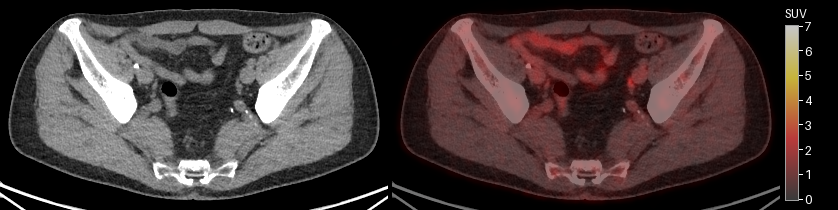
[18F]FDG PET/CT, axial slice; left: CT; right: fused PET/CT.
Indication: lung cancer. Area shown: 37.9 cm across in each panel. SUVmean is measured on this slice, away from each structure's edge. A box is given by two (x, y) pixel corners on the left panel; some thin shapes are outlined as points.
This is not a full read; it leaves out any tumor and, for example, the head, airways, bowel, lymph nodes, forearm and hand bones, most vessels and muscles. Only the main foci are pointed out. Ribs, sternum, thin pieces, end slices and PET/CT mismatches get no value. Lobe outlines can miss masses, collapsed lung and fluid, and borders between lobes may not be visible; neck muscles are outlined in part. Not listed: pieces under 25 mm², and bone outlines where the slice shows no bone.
Pelvis.
Left external iliac artery: (247, 59)-(254, 65). The right external iliac artery is at (134, 55)-(144, 70). Left external iliac vein at (240, 66)-(253, 83). The right iliac vein is at (137, 68)-(152, 83). Left gluteus maximus (235, 116)-(349, 183): mean SUV 0.6. The right gluteus maximus is at (39, 111)-(154, 183), mean SUV 0.6. The left gluteus medius is at (281, 49)-(349, 129), mean SUV 0.7. Right gluteus medius, (38, 50)-(86, 117), mean SUV 0.7. Left gluteus minimus, outline (325, 38) (333, 42) (335, 49) (322, 77) (296, 107) (289, 109) (293, 96) (311, 72) (318, 47), mean SUV 0.8. Right gluteus minimus, outline (62, 39) (68, 44) (79, 72) (102, 100) (106, 113) (92, 106) (70, 82) (60, 61) (58, 44), mean SUV 0.7. The left iliopsoas muscle is at (254, 31)-(309, 81), mean SUV 0.7. Right iliopsoas muscle, (87, 39)-(131, 81), mean SUV 0.7. Left iliac bone, outline (317, 19) (325, 21) (330, 31) (320, 41) (306, 76) (279, 114) (270, 122) (262, 121) (255, 109) (260, 88) (284, 71) (299, 54) (312, 35) (312, 22), mean SUV 0.9. Right iliac bone outline (69, 19) (78, 20) (79, 35) (101, 67) (131, 88) (135, 109) (126, 122) (114, 117) (85, 77) (70, 40) (59, 29): mean SUV 0.9. Sacrum, (154, 160)-(236, 184), mean SUV 0.9.